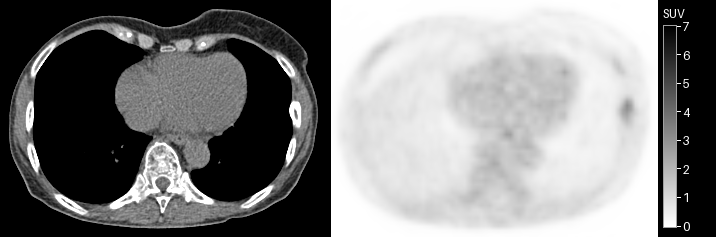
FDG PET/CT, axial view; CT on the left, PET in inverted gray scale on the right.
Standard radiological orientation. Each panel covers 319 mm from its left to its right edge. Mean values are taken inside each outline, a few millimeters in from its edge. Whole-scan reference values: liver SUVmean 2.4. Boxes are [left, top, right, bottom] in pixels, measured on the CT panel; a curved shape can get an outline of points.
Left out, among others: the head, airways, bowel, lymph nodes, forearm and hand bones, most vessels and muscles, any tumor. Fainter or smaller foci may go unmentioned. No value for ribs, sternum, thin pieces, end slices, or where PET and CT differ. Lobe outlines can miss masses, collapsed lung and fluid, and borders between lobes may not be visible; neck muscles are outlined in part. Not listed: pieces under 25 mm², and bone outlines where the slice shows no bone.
The slice passes through the chest.
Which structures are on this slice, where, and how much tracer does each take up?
| Structure | Location | Uptake |
|---|---|---|
| lower lobe of the left lung | [191, 78, 291, 200] | mean SUV 0.5, well below the liver |
| lower lobe of the right lung | [33, 81, 150, 203] | mean SUV 0.7, well below the liver |
| middle lobe of the right lung | [36, 31, 143, 101] | mean SUV 0.5, well below the liver |
| upper lobe of the left lung | [228, 39, 287, 93] | mean SUV 0.4, well below the liver |
| heart muscle | outline 218,53 235,54 243,62 249,76 249,93 243,112 234,123 220,132 208,133 201,128 224,121 238,104 242,89 238,65 229,58 216,61 178,109 175,99 188,79 | mean SUV 1.5, below the liver |
| left atrium | [168, 113, 198, 129] | - |
| right atrium | [115, 70, 172, 129] | mean SUV 1.5, below the liver |
| left ventricle | [179, 59, 241, 127] | mean SUV 1.6, below the liver |
| right ventricle | [141, 54, 215, 101] | mean SUV 1.6, below the liver |
| aorta | [184, 141, 210, 169] | mean SUV 1.6, below the liver |
| left paraspinal muscles | [167, 199, 217, 220] | mean SUV 1.2 |
| right paraspinal muscles | [121, 199, 157, 220] | mean SUV 1.1 |
| vertebrae (parts of two levels) | [136, 142, 189, 201] and [156, 195, 172, 210] | mean SUV 1.8 |
| right ribs | [31, 47, 50, 77] and [27, 102, 32, 132] and [28, 144, 38, 172] and outline 140,175 143,178 143,183 132,200 121,206 111,207 113,202 125,195 136,184 and [56, 195, 87, 214] | - |
| left ribs | [278, 58, 294, 77] and [290, 102, 300, 126] and [285, 139, 295, 164] and outline 183,173 188,176 191,184 197,190 213,202 204,203 195,200 181,182 and [241, 187, 271, 207] | - |